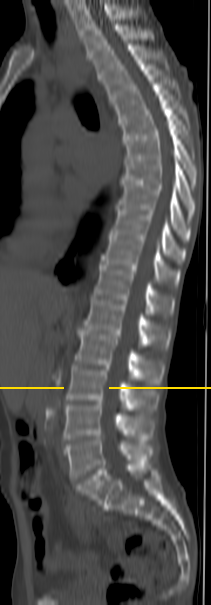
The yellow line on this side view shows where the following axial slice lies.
The slice is at L3.
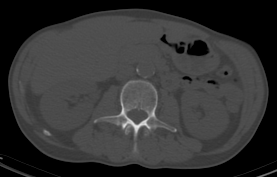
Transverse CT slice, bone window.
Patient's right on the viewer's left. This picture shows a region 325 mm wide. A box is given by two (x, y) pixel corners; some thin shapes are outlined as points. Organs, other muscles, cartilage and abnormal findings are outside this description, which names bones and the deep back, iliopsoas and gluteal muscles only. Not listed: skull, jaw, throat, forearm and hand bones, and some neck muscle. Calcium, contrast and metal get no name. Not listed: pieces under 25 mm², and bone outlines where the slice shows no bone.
Anatomy:
L3 vertebra: outline (136, 80) (153, 86) (157, 96) (154, 115) (175, 131) (162, 126) (148, 129) (143, 125) (137, 130) (134, 140) (134, 129) (130, 124) (122, 128) (109, 121) (94, 121) (101, 117) (118, 115) (122, 110) (122, 88) (129, 81)
Right 12th rib: (44, 130)-(49, 135)
Left deep back muscles: (140, 132)-(187, 162)
Right deep back muscles: (80, 126)-(131, 160)
Left psoas: (160, 91)-(177, 122)
Right psoas: (97, 88)-(116, 113)